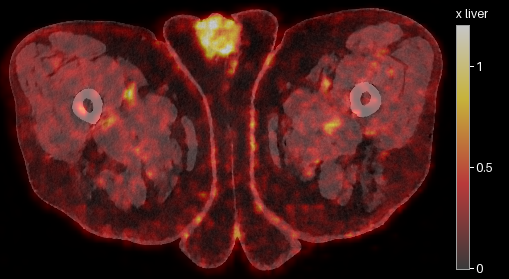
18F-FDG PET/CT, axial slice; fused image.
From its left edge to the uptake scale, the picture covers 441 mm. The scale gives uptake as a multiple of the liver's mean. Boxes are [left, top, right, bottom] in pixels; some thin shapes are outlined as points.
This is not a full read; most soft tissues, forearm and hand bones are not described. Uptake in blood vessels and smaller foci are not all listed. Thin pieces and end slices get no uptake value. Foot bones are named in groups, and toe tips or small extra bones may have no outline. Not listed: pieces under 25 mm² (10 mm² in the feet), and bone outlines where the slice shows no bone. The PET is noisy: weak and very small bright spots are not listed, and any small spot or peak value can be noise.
The slice passes through the thighs.
| Structure | Location | Uptake |
|---|---|---|
| left femur | [350, 80, 381, 116] | mean uptake 0.2 times the liver's |
| right femur | [72, 86, 101, 122] | mean uptake 0.2 times the liver's |
A focus of increased uptake lies between the thighs, at [196, 17, 233, 55]; peak above 1.2 times the liver's mean, the top of the scale.